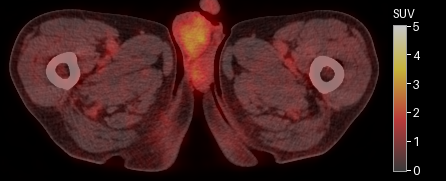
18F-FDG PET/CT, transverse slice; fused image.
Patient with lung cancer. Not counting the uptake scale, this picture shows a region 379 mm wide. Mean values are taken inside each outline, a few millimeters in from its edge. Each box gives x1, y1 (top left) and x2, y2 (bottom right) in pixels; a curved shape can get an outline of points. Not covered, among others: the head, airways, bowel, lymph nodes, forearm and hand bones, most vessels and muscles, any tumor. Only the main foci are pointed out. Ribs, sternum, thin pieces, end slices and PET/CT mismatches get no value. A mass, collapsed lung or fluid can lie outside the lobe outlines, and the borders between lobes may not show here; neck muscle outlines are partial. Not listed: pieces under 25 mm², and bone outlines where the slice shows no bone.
Level of the upper thighs, below the pelvic bones.
Left gluteus maximus x1=270 y1=115 x2=326 y2=146: SUVmean 0.6. The right gluteus maximus is at x1=66 y1=112 x2=129 y2=148, SUVmean 0.5. The left femur is at x1=309 y1=55 x2=343 y2=93, SUVmean 0.6. The right femur is at x1=46 y1=52 x2=79 y2=89, SUVmean 0.7.